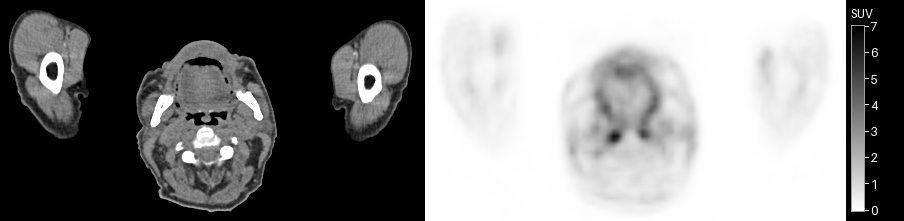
FDG PET/CT, axial view; left: CT; right: PET, darker meaning more uptake.
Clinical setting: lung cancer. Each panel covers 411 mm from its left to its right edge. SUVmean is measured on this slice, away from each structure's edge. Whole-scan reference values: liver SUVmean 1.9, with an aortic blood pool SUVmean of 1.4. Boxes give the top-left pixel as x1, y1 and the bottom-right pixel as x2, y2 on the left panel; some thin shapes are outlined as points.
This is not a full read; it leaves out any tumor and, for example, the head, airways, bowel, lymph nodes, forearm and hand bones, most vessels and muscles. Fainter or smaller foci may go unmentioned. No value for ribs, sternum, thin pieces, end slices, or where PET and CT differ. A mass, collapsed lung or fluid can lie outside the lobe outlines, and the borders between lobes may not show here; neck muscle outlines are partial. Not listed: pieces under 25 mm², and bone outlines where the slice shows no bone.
Level of the upper cervical spine.
Left humerus x1=358 y1=63 x2=380 y2=103: SUVmean 0.6. The right humerus is at x1=40 y1=51 x2=63 y2=94, SUVmean 0.4. Cervical vertebrae (parts of two levels): x1=198 y1=127 x2=212 y2=139 and x1=193 y1=141 x2=200 y2=146 and x1=221 y1=146 x2=232 y2=155 and x1=182 y1=152 x2=192 y2=162 and x1=219 y1=155 x2=229 y2=163 and x1=187 y1=156 x2=197 y2=163.
An area of increased uptake lies at the level of the upper neck, near the midline, in front of the spine, covering x1=169 y1=57 x2=235 y2=146; peak SUV 6.5 in this picture. Focal uptake at the level of the upper neck, right of the midline, beside the spine, at x1=167 y1=125 x2=174 y2=133: peak SUV 2.9 in this picture.